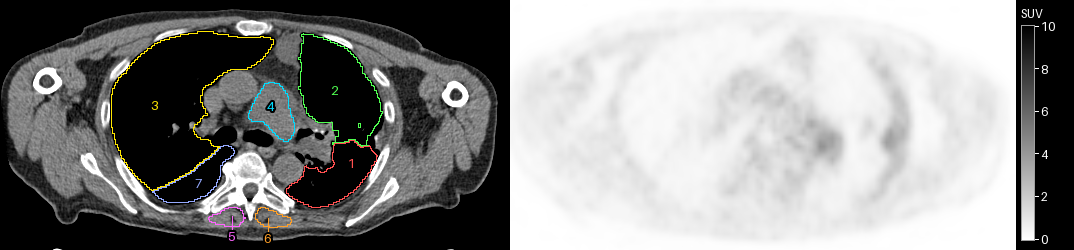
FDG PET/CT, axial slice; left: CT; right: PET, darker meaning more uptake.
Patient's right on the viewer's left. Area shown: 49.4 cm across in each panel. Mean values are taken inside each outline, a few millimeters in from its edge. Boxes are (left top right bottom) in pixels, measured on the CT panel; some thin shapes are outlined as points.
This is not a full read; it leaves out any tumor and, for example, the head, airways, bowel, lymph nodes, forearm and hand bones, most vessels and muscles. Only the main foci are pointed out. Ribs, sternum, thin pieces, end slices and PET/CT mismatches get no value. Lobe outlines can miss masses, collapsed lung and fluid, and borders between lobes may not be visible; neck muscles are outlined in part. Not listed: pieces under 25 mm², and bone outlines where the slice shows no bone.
Thoracic level.
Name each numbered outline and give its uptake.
1: lower lobe of the left lung, mean SUV 0.6
2: upper lobe of the left lung, mean SUV 0.5
3: upper lobe of the right lung, mean SUV 0.4
4: pulmonary artery, mean SUV 1.7
5: right paraspinal muscles, mean SUV 0.9
6: left paraspinal muscles, mean SUV 0.9
7: lower lobe of the right lung, mean SUV 0.6
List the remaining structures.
Aorta: (220 70 257 104) and (272 153 302 184); mean SUV 1.6
Left humerus: (442 81 467 106); mean SUV 0.7
Right humerus: (33 67 61 93); mean SUV 1.0
Left scapula: outline 393,177 398,184 396,191 362,217 347,225 350,219 359,216 374,203; mean SUV 1.2
Right scapula: outline 85,153 90,153 94,157 101,173 119,190 135,212 123,204 108,182 84,166 81,156; mean SUV 0.9
Sternum: (236 20 268 35)
Vertebrae (parts of two levels): (233 153 265 175) and outline 237,177 241,180 248,180 241,188 245,201 240,204 231,202 222,209 212,212 212,207 218,200 235,192 and outline 260,183 262,183 265,195 276,197 288,208 288,212 283,213 268,206 265,202 254,201 254,197 260,189 258,186 and (246 205 254 218); mean SUV 1.3
Right ribs: (154 30 183 41) and (111 60 128 79) and (101 102 110 125) and outline 117,159 122,160 149,202 163,210 176,212 161,212 140,198 121,175 and outline 226,177 232,180 232,187 210,206 207,213 197,210 203,200 224,184
Left ribs: (324 36 351 49) and (374 70 388 85) and (385 103 393 121) and (365 150 388 190) and (265 177 294 209)
There is a focus of increased uptake in the chest, left of the midline (SUV up to 4.2 here), at (305 130 327 154). A focus of increased uptake lies in the chest, left of the midline, next to the upper lobe of the left lung, at (373 129 393 149); SUV up to 3.7 here. There is a focus of increased uptake in the chest, left of the midline, next to the pulmonary artery (SUV up to 3.3 here), at (298 120 305 127).